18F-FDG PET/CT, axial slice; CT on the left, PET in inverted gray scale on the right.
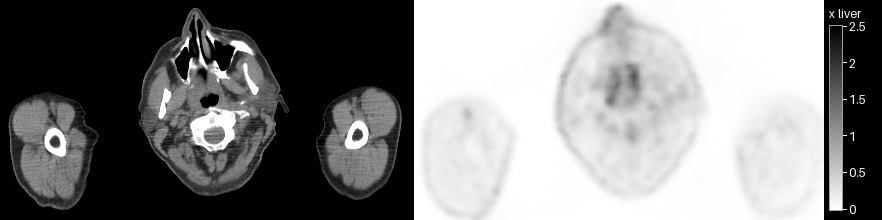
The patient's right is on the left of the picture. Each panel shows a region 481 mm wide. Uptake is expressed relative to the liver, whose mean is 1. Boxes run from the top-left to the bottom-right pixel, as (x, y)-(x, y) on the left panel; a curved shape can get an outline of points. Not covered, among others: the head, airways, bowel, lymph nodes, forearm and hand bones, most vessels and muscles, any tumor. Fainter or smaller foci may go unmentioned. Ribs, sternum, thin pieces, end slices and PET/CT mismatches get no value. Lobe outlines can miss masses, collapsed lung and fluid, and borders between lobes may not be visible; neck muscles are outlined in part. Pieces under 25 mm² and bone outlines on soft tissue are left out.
Level of the upper cervical spine.
| Structure | Location | Uptake |
|---|---|---|
| left humerus | (345, 120)-(367, 148) | mean uptake 0.2 times the liver's |
| right humerus | (45, 128)-(65, 155) | mean uptake 0.1 times the liver's |
| cervical vertebrae (parts of two levels) | (219, 110)-(248, 124) and (191, 113)-(233, 151) | - |
Focal uptake at the level of the upper neck, near the midline, in front of the spine, at (216, 71)-(222, 86): peak uptake 1.7 times the liver's mean.